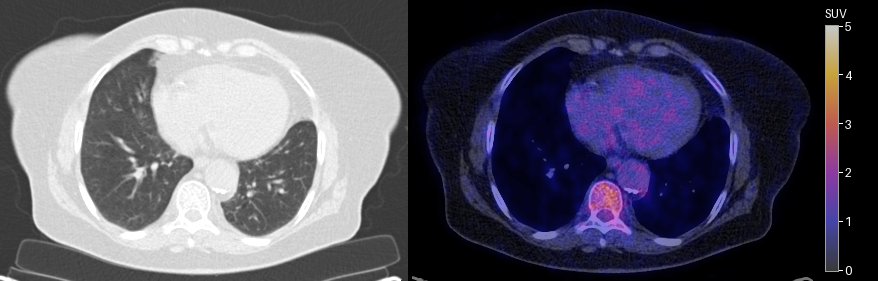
18F-FDG PET/CT, axial view (lung window); CT on the left, PET fused with CT on the right.
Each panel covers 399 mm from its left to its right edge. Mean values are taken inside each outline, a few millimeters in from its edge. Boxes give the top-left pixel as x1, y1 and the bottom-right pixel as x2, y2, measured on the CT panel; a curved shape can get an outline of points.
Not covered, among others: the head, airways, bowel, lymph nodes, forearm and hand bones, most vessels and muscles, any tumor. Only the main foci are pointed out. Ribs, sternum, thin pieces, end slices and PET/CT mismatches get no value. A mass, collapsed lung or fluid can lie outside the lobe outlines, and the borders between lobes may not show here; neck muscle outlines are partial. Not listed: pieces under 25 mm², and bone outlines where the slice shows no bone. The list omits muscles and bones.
Chest.
| Structure | Location | Uptake |
|---|---|---|
| left lower lobe | x1=221 y1=119 x2=316 y2=236 | SUVmean 0.4 |
| right lower lobe | x1=81 y1=120 x2=193 y2=230 | SUVmean 0.4 |
| right middle lobe | x1=84 y1=48 x2=160 y2=133 | SUVmean 0.3 |
| myocardium | outline 261,77 277,80 287,91 290,99 287,124 279,138 266,150 253,156 237,156 227,150 227,146 245,148 256,145 274,130 283,110 280,92 273,85 258,85 224,111 216,125 211,114 218,103 238,86 | SUVmean 0.9 |
| left atrium | x1=211 y1=128 x2=228 y2=147 and x1=186 y1=139 x2=200 y2=147 | - |
| right atrium | x1=151 y1=85 x2=210 y2=141 | SUVmean 1.2 |
| left ventricle | x1=217 y1=85 x2=282 y2=147 | SUVmean 1.2 |
| right ventricle | x1=186 y1=65 x2=260 y2=115 | SUVmean 1.2 |
| aorta | x1=204 y1=160 x2=237 y2=193 | SUVmean 1.3 |